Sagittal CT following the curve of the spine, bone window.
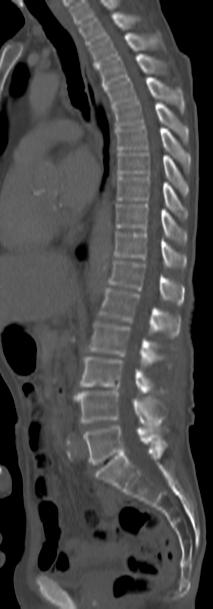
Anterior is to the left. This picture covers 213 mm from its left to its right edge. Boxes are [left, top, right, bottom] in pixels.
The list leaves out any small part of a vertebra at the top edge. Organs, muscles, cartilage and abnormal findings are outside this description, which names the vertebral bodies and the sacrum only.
Vertebral bodies, top to bottom:
T1: [71, 2, 91, 21]
T2: [81, 21, 104, 42]
T3: [91, 41, 115, 62]
T4: [100, 60, 125, 82]
T5: [107, 81, 134, 104]
T6: [114, 104, 141, 125]
T7: [117, 129, 147, 149]
T8: [117, 153, 149, 173]
T9: [117, 180, 148, 200]
T10: [116, 207, 147, 227]
T11: [116, 234, 147, 257]
T12: [110, 261, 144, 287]
L1: [101, 290, 138, 320]
L2: [91, 324, 129, 353]
L3: [83, 357, 121, 386]
L4: [77, 390, 118, 422]
L5: [86, 426, 122, 461]
Sacrum and coccyx: [95, 447, 199, 599]